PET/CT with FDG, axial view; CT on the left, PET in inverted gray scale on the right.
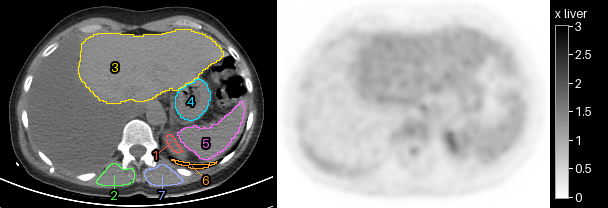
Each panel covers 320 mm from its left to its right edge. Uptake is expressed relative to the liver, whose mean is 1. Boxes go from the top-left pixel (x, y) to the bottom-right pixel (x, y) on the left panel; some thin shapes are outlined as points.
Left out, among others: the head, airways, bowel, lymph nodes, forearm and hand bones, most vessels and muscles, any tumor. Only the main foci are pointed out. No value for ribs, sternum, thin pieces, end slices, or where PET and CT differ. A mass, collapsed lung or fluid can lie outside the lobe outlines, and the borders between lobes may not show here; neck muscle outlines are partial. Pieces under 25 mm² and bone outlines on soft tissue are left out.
Abdomen.
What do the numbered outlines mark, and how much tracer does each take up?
1: left kidney
2: right deep back muscles, mean uptake 0.2 times the liver's
3: liver, here 1.0 times the whole liver's mean
4: stomach, mean uptake 0.8 times the liver's
5: spleen, mean uptake 0.9 times the liver's
6: left lower lobe
7: left deep back muscles, mean uptake 0.2 times the liver's
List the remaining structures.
Aorta: (145, 106) to (165, 124); mean uptake 0.8 times the liver's
Vertebra: (120, 120) to (155, 168); mean uptake 1.0 times the liver's
Right ribs: (43, 43) to (57, 55) and (24, 76) to (31, 90) and (23, 111) to (27, 126) and (39, 152) to (50, 164) and (77, 174) to (93, 179)
Left ribs: (229, 48) to (239, 59) and (245, 79) to (252, 91) and (247, 113) to (252, 128) and (221, 152) to (233, 163) and (178, 170) to (191, 175)